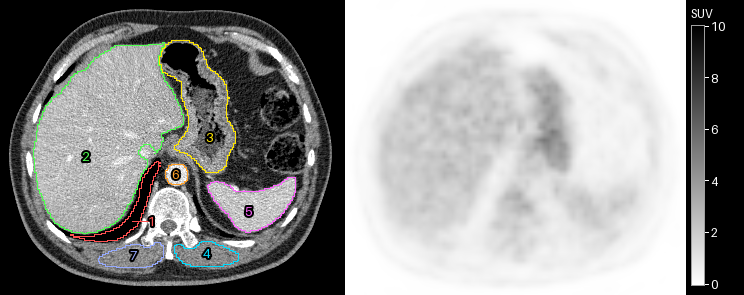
18F-FDG PET/CT, axial slice; left: CT; right: PET, darker meaning more uptake.
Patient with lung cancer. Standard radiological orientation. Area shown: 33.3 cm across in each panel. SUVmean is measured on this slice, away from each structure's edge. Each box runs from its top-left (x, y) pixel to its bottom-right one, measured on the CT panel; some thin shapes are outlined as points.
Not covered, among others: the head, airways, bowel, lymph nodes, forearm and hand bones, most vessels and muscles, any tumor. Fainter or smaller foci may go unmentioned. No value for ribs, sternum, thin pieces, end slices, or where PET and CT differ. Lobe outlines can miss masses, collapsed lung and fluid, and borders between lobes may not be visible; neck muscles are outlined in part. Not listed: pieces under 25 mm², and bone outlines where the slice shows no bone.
Lower chest and upper abdomen.
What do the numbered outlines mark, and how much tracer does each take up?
1: lower lobe of the right lung
2: liver, mean SUV 2.1
3: stomach with its contents, mean SUV 2.6; in or next to it: SUV up to 5.3 here
4: left paraspinal muscles, mean SUV 0.7
5: spleen, mean SUV 1.8
6: aorta, mean SUV 1.7
7: right paraspinal muscles, mean SUV 0.7
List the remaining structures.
IVC: (139, 145) to (155, 158)
Vertebrae (parts of two levels): (141, 188) to (197, 247) and (165, 245) to (172, 258); mean SUV 2.2
Right ribs: (54, 71) to (63, 78) and (33, 104) to (40, 121) and (27, 151) to (32, 173) and (143, 220) to (147, 227) and (47, 221) to (69, 241) and (125, 235) to (138, 243)
Left ribs: (288, 68) to (297, 83) and (304, 104) to (310, 121) and (308, 150) to (314, 163) and (282, 208) to (297, 226) and (190, 218) to (201, 232) and (230, 241) to (254, 246)